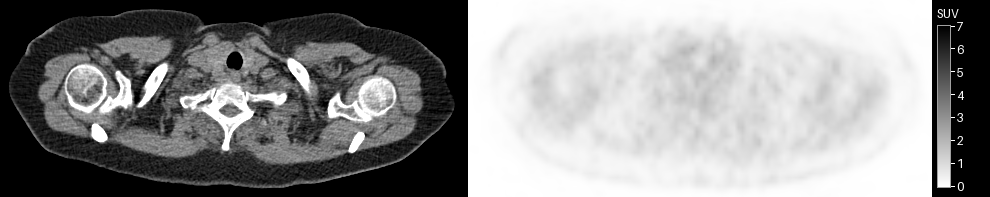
FDG PET/CT, axial view; CT on the left, PET in inverted gray scale on the right.
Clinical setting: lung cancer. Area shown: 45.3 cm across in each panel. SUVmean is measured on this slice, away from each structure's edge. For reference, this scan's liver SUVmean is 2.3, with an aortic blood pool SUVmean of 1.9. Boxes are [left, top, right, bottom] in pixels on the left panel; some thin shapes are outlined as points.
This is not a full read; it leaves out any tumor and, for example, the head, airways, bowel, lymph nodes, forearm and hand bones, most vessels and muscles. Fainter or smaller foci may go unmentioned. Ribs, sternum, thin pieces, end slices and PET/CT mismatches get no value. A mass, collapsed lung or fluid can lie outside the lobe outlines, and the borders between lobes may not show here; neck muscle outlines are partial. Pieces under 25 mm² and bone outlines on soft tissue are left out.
The slice passes through the thoracic inlet.
Left thyroid lobe: [243, 50, 253, 75]. Right thyroid lobe: [208, 48, 230, 75]. Left deep back muscles, [234, 121, 262, 146], SUVmean 0.9. The right deep back muscles are at [194, 118, 222, 143], SUVmean 1.0. Left clavicle, [286, 58, 308, 88], SUVmean 0.9. Right clavicle, outline 164,62 168,64 166,72 150,97 140,105 149,78, SUVmean 0.9. The left humerus is at [357, 77, 395, 116], SUVmean 0.8. Right humerus [65, 65, 106, 112]: SUVmean 1.0. The left scapula is at [328, 96, 374, 122] and [349, 131, 363, 152], SUVmean 1.1. Right scapula [96, 74, 132, 113] and [92, 123, 106, 141]: SUVmean 1.2. Vertebra outline 217,90 239,90 244,93 248,108 253,110 250,117 234,127 228,139 228,149 221,148 226,132 220,122 205,111 192,111 192,107 210,104: SUVmean 1.4. The right rib is at [180, 89, 213, 106]. Left rib: [246, 91, 285, 105].